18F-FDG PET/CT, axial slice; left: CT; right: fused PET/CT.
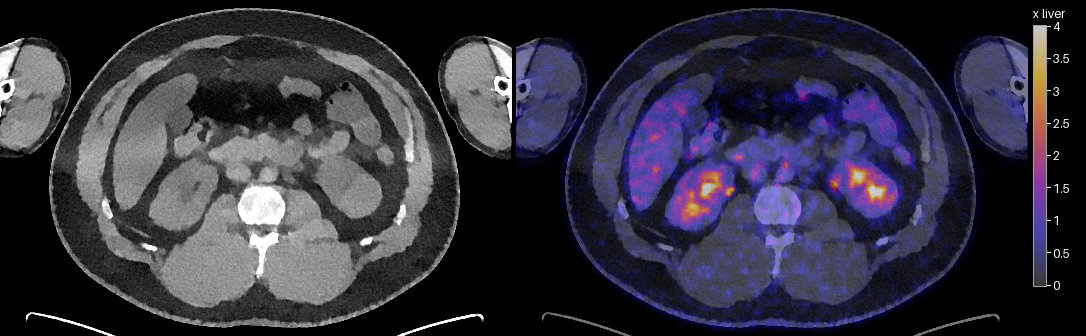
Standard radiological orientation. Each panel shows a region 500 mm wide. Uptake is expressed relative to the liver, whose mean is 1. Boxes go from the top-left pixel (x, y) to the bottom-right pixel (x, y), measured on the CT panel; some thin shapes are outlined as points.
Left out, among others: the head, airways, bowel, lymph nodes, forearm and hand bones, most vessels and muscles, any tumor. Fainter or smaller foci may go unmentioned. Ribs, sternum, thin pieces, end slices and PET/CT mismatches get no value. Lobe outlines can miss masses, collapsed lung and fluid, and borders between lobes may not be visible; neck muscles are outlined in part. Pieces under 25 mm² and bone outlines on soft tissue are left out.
The slice passes through the abdomen.
The gallbladder is at (166, 104) to (191, 129), mean uptake 0.5 times the liver's. The left kidney is at (318, 159) to (381, 217), mean uptake 2.0 times the liver's. Right kidney, (150, 161) to (217, 229), mean uptake 1.7 times the liver's. The liver is at (113, 73) to (195, 208), here 1.0 times the whole liver's mean. The pancreas is at (226, 136) to (263, 160), mean uptake 0.6 times the liver's. The aorta is at (261, 167) to (277, 181). Inferior vena cava, (226, 164) to (249, 180), mean uptake 1.1 times the liver's. The left deep back muscles are at (268, 242) to (348, 299), mean uptake 0.3 times the liver's. Right deep back muscles, (161, 244) to (256, 303), mean uptake 0.3 times the liver's. Left psoas (288, 191) to (317, 227): mean uptake 0.4 times the liver's. The right psoas is at (204, 196) to (237, 232), mean uptake 0.3 times the liver's. Vertebra: (238, 189) to (286, 224) and outline (272, 235) (277, 236) (277, 243) (272, 243) (266, 248) (261, 262) (261, 274) (256, 275) (259, 253) (258, 248) (254, 244) (250, 244) (250, 238) (255, 236) (264, 239). Right ribs: (101, 202) to (111, 218) and (143, 245) to (156, 250). Left ribs: (406, 154) to (413, 161) and (397, 205) to (405, 224) and (360, 239) to (370, 244).
Increased uptake in or close to the left kidney lies at (314, 180) to (321, 189) and (333, 167) to (377, 203); brightest of these: peak above 4 times the liver's mean, the top of the scale. On PET there is increased uptake at (166, 191) to (192, 219), (182, 172) to (206, 199) and (209, 187) to (218, 196), in or next to the right kidney (brightest of these: peak above 4 times the liver's mean, the top of the scale).